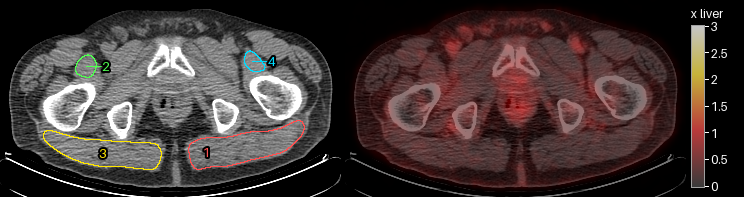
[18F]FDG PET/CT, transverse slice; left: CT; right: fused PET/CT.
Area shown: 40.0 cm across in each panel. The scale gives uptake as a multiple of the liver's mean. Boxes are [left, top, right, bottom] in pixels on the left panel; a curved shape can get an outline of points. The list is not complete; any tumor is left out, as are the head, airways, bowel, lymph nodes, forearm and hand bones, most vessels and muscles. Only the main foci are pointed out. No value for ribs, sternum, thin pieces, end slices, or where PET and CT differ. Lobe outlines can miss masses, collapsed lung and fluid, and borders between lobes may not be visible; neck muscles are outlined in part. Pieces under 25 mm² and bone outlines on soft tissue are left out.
Pelvis.
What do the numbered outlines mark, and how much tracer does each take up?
1: left gluteus maximus, about 0.2 x liver
2: right iliopsoas muscle, about 0.3 x liver
3: right gluteus maximus, about 0.2 x liver
4: left iliopsoas muscle, about 0.2 x liver
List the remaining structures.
Left ischium: [212, 99, 238, 132]; about 0.3 x liver
Left pubis: [171, 46, 194, 77]; about 0.5 x liver
Right ischium: [107, 102, 131, 138]; about 0.4 x liver
Right pubis: [148, 44, 168, 76]; about 0.5 x liver
Left femur: [249, 75, 301, 119]; about 0.2 x liver
Right femur: [43, 82, 95, 130]; about 0.2 x liver